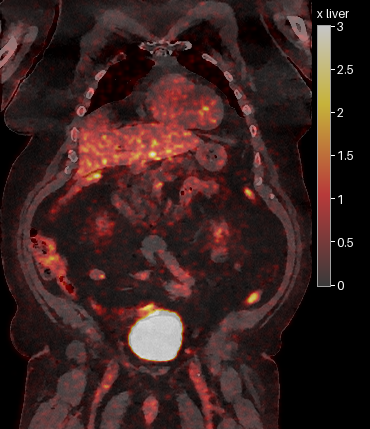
FDG PET/CT, coronal slice; PET fused with CT.
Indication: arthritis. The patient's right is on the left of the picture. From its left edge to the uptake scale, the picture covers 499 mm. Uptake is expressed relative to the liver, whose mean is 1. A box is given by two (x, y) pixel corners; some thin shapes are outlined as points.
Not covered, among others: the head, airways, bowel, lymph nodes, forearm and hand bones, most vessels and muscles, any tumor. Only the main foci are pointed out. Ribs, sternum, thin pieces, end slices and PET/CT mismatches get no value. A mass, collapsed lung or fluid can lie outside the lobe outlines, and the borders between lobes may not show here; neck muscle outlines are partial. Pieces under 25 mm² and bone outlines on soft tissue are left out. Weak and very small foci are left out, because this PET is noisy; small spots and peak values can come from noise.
The plane lies in the middle of the trunk.
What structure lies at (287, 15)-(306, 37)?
Left humerus, mean uptake 0.2 times the liver's.
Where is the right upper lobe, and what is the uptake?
At (107, 53)-(153, 74); mean uptake 0.1 times the liver's.
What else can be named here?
Right ribs: (96, 70)-(105, 80) and (86, 89)-(93, 98) and (77, 108)-(84, 115) and (71, 128)-(78, 140) and (68, 150)-(76, 162) and (65, 168)-(67, 173)
Left femoral vein: (190, 363)-(196, 377)
Left femoral artery: (195, 355)-(203, 377)
Pancreas: outline (163, 161) (168, 163) (173, 161) (170, 168) (165, 171) (167, 174) (154, 175) (148, 189) (141, 188) (139, 190) (141, 197) (148, 199) (149, 203) (153, 203) (155, 209) (153, 212) (141, 213) (132, 202) (133, 184) (145, 171) (159, 168) and (177, 158)-(195, 172); mean uptake 0.3 times the liver's
Right humerus: (0, 35)-(17, 67); mean uptake 0.3 times the liver's
Left kidney: (212, 220)-(228, 237)
Liver: (77, 105)-(203, 175); mean uptake on this slice 1.1 times the whole liver's mean
Right kidney: (95, 216)-(106, 228)
Stomach: (196, 143)-(226, 169); mean uptake 0.4 times the liver's
Right ventricle: (145, 73)-(196, 128); mean uptake 0.6 times the liver's
Urinary bladder: (136, 320)-(179, 359); peak above 3 times the liver's mean, the top of the scale
Left upper lobe: outline (184, 53) (198, 53) (223, 71) (224, 77) (228, 79) (228, 85) (235, 94) (237, 104) (242, 110) (242, 115) (238, 113) (234, 105) (230, 104) (229, 98) (219, 85) (180, 62) (179, 58); mean uptake 0.2 times the liver's
Portal and splenic vein: (154, 175)-(176, 183) and (123, 145)-(129, 149)
Right middle lobe: (88, 71)-(139, 110); mean uptake 0.2 times the liver's
Right femoral vein: (108, 365)-(117, 377)
Myocardium: (182, 85)-(223, 129); mean uptake 0.4 times the liver's
Left ventricle: (192, 93)-(217, 125); mean uptake 0.9 times the liver's
Right femoral artery: (107, 364)-(109, 373)
Left iliopsoas: (207, 326)-(225, 370); mean uptake 0.2 times the liver's
Left ribs: (202, 55)-(215, 64) and (223, 73)-(231, 80) and (235, 89)-(240, 98) and (243, 105)-(249, 114) and (249, 126)-(255, 137) and (253, 153)-(259, 167) and (257, 178)-(260, 184)
Increased uptake in or close to the urinary bladder lies at (128, 309)-(181, 360); peak above 3 times the liver's mean, the top of the scale. The bladder's uptake reaches beyond its CT outline.
There is also increased uptake at (249, 294)-(254, 300) (peak uptake 2.5 times the liver's mean), outside the named organs. Uptake is also increased at (144, 305)-(150, 309) (peak uptake 2.4 times the liver's mean).